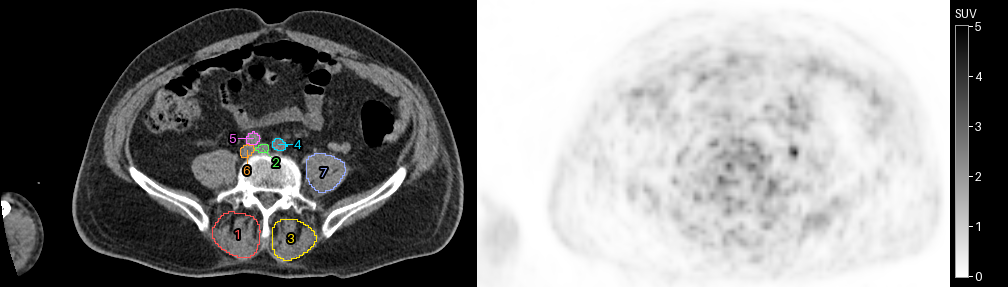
FDG PET/CT, transverse slice; left: CT; right: PET, darker meaning more uptake.
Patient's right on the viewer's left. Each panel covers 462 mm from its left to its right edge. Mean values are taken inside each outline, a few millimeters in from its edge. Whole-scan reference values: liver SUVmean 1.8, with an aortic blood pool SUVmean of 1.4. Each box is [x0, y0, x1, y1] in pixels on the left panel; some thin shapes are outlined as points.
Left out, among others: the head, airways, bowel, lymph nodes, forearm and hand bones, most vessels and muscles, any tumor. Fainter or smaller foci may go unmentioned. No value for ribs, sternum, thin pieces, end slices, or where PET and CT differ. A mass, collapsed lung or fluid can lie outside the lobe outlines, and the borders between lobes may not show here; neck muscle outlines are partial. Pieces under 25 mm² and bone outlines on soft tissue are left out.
Lower abdomen, at the iliac crests.
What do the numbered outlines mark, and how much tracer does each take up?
1: right deep back muscles, SUVmean 0.8
2: left common iliac vein
3: left deep back muscles, SUVmean 0.8
4: left common iliac artery
5: right iliac artery
6: right common iliac vein
7: left psoas, SUVmean 0.8
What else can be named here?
Left gluteus medius: [349, 202, 384, 223]
Right gluteus medius: outline 151,196 177,205 187,213 187,217 172,214 163,207 158,206 149,198
Right psoas: [194, 150, 236, 186]; SUVmean 0.9
Left ilium: outline 401,166 406,167 406,176 392,194 353,212 331,236 324,236 322,226 330,213 375,194; SUVmean 1.0
Right ilium: outline 129,166 170,194 197,203 208,218 208,228 202,231 185,209 138,185; SUVmean 0.8
Vertebra: outline 256,155 294,161 300,174 298,193 315,204 314,209 302,208 300,211 294,206 276,208 268,217 268,237 262,237 264,215 255,203 245,206 241,202 216,200 219,194 238,185 242,164; SUVmean 1.6